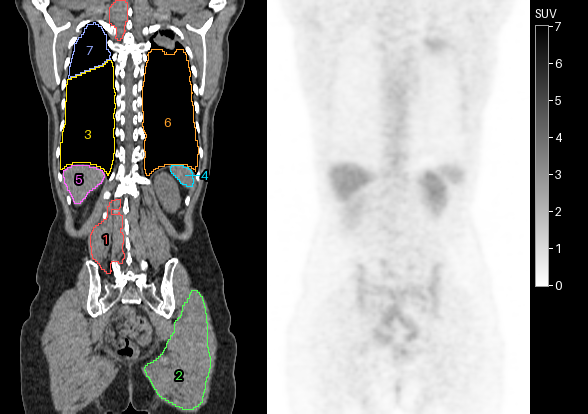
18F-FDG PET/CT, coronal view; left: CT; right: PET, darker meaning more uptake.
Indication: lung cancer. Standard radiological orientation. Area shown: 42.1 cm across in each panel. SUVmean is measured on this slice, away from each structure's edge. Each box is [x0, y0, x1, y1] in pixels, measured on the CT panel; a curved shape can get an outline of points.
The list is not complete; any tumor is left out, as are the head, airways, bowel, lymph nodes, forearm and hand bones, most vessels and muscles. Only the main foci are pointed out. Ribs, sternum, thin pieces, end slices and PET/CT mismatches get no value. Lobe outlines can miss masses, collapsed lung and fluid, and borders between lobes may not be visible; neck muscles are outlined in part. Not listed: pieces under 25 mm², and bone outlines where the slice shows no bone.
The plane lies in the back part of the trunk.
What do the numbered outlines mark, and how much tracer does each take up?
1: right deep back muscles, SUVmean about 0.7
2: left gluteus maximus, SUVmean about 0.5
3: right lower lobe, SUVmean about 0.5
4: spleen, SUVmean about 1.6
5: liver, SUVmean about 2.4
6: left lower lobe, SUVmean about 0.5
7: right upper lobe, SUVmean about 0.4
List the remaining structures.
Left kidney: [154, 172, 179, 211]; SUVmean about 2.5
Left upper lobe: [151, 43, 156, 48] and [177, 43, 181, 48]
Left deep back muscles: [129, 187, 167, 265] and [132, 0, 150, 40]; SUVmean about 0.7
Right gluteus maximus: [46, 288, 113, 413]; SUVmean about 0.6
Left gluteus medius: [173, 264, 189, 302]; SUVmean about 0.5
Right gluteus medius: [76, 266, 89, 302]; SUVmean about 0.6
Left ilium: [160, 259, 176, 317]; SUVmean about 1.4
Right ilium: [86, 260, 101, 316]; SUVmean about 1.4
Sacrum: outline 128,272 136,276 133,280 130,278 125,279 123,286 120,288 119,297 103,312 99,300 107,293 106,285 115,285 117,277 and [135, 275, 161, 314] and [121, 292, 139, 302]; SUVmean about 1.3
Left scapula: outline 210,17 211,23 203,37 205,65 203,89 202,93 200,93 203,76 203,41 198,33 188,29 187,24 197,30 and [209, 0, 224, 10]; SUVmean about 0.5
Right scapula: outline 32,0 48,0 45,10 56,26 69,24 66,29 59,31 55,37 54,51 58,83 54,72 52,50 54,34 46,21 43,11 37,8; SUVmean about 0.7
Vertebrae (parts of 16 levels): [128, 7, 131, 16] and [126, 21, 131, 29] and [110, 26, 114, 35] and [143, 28, 147, 35] and [123, 34, 133, 44] and [111, 43, 146, 57] and [117, 56, 127, 68] and [132, 56, 141, 66] and [120, 67, 123, 78] and [134, 67, 138, 76] and [121, 84, 123, 95] and [133, 84, 136, 95] and [120, 101, 123, 111] and [133, 101, 134, 110] and [120, 116, 123, 123] and [133, 116, 136, 123] and [120, 129, 123, 139] and [133, 129, 136, 139] and [119, 146, 123, 160] and [131, 146, 139, 168] and [116, 165, 134, 194] and [134, 172, 142, 183] and [115, 185, 119, 196] and [134, 189, 138, 196] and [104, 191, 108, 198] and [123, 199, 127, 213] and [124, 219, 127, 233] and [125, 238, 129, 250] and [126, 253, 130, 265]; SUVmean about 1.2
Right ribs: [76, 21, 91, 31] and [96, 21, 109, 31] and [69, 37, 76, 48] and [107, 39, 112, 48] and [112, 54, 116, 61] and [64, 58, 69, 68] and [115, 66, 118, 76] and [62, 81, 65, 89] and [115, 81, 119, 91] and [116, 94, 119, 106] and [62, 99, 64, 110] and [115, 111, 119, 121] and [60, 120, 63, 130] and [115, 127, 118, 136] and [57, 146, 59, 156] and [115, 150, 118, 156] and [59, 172, 61, 179] and [109, 172, 113, 179] and [67, 195, 70, 203]
Left ribs: [148, 24, 159, 31] and [167, 26, 181, 38] and [145, 41, 150, 50] and [186, 47, 191, 57] and [142, 52, 145, 61] and [191, 66, 195, 76] and [139, 66, 143, 76] and [137, 81, 141, 91] and [193, 84, 197, 95] and [137, 96, 141, 106] and [194, 101, 197, 113] and [138, 112, 141, 121] and [195, 122, 198, 132] and [138, 127, 144, 138] and [199, 146, 202, 154] and [140, 150, 143, 158] and [196, 170, 199, 179] and [143, 178, 149, 183] and [186, 197, 188, 203]